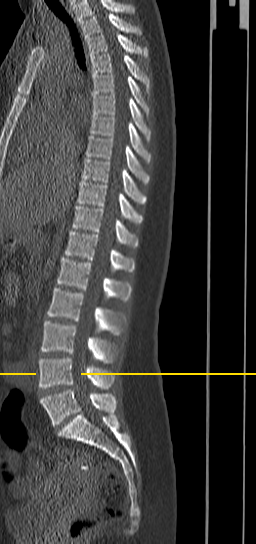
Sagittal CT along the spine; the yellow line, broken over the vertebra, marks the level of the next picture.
Level: L4.
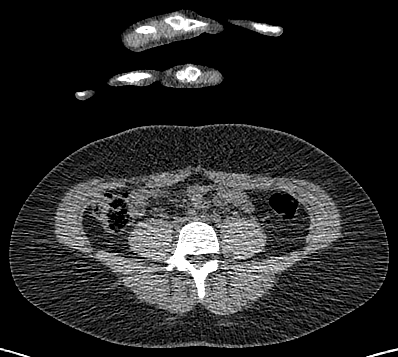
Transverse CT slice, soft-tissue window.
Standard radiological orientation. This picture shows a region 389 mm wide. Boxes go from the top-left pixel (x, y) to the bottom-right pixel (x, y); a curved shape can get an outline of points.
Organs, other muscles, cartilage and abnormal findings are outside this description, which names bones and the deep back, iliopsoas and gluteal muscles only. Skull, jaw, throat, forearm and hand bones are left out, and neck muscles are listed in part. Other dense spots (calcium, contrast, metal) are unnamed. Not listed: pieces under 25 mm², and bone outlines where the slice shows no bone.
The L4 vertebra is at (166, 223) to (218, 297). Left paraspinal muscles: (208, 267) to (269, 313). Right paraspinal muscles at (128, 270) to (195, 311). Left psoas muscle at (220, 217) to (262, 256). Right psoas muscle at (130, 218) to (175, 257).